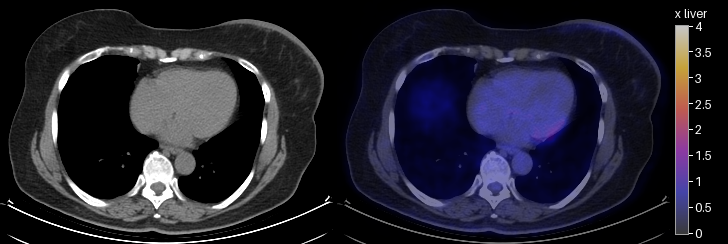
[18F]FDG PET/CT, transverse slice; left: CT; right: fused PET/CT.
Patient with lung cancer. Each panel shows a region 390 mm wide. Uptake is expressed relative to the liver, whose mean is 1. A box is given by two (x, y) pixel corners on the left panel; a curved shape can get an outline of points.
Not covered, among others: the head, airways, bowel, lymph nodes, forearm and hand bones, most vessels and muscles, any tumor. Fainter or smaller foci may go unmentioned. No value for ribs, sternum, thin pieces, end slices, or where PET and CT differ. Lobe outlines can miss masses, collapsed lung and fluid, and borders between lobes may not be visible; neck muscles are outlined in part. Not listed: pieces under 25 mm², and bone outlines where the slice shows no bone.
Thoracic level.
| Structure | Location | Uptake |
|---|---|---|
| left lower lobe | (179, 115)-(261, 203) | mean uptake 0.2 times the liver's |
| right lower lobe | (57, 95)-(156, 197) | mean uptake 0.3 times the liver's |
| right middle lobe | (61, 56)-(137, 113) | mean uptake 0.2 times the liver's |
| left upper lobe | (228, 60)-(264, 117) | mean uptake 0.1 times the liver's |
| myocardium | outline (215, 71) (225, 73) (233, 79) (237, 89) (236, 103) (222, 131) (208, 139) (197, 140) (195, 136) (214, 128) (227, 111) (232, 96) (230, 82) (224, 77) (214, 77) (200, 88) (176, 118) (174, 109) (198, 81) | - |
| left atrium | (163, 121)-(191, 143) | mean uptake 0.6 times the liver's |
| right atrium | (130, 84)-(171, 132) | mean uptake 0.7 times the liver's |
| left ventricle | (177, 78)-(231, 136) | mean uptake 0.7 times the liver's |
| right ventricle | (149, 68)-(212, 110) | mean uptake 0.6 times the liver's |
| aorta | (175, 151)-(195, 176) | mean uptake 0.7 times the liver's |
| left deep back muscles | (161, 201)-(197, 219) | mean uptake 0.3 times the liver's |
| right deep back muscles | (114, 200)-(151, 216) | mean uptake 0.3 times the liver's |
| sternum | (160, 55)-(175, 61) | - |
| vertebrae (parts of two levels) | (142, 153)-(172, 198) and (149, 194)-(172, 207) | - |
| right ribs | (79, 51)-(95, 63) and (59, 73)-(67, 91) and (52, 112)-(56, 143) and (132, 175)-(143, 193) and outline (71, 184) (88, 196) (108, 204) (105, 206) (90, 204) (74, 191) | - |
| left ribs | (241, 60)-(258, 74) and (262, 84)-(269, 103) and (260, 121)-(266, 143) and outline (250, 174) (252, 176) (249, 182) (235, 199) (222, 208) (212, 208) (230, 197) and (172, 179)-(179, 196) | - |